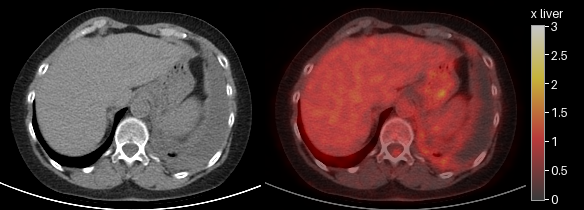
FDG PET/CT, axial view; left: CT; right: fused PET/CT.
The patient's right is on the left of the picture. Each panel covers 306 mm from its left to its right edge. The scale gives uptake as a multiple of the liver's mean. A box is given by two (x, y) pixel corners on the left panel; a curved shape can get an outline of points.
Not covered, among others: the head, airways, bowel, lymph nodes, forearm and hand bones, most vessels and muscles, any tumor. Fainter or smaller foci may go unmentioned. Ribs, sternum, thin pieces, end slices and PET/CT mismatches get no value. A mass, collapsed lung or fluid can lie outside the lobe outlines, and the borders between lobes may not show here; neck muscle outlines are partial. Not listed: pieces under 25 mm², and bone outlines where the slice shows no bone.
Lower chest and upper abdomen.
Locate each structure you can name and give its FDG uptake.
Structures:
Liver: (37, 33)-(191, 154); mean uptake on this slice 1.0 times the whole liver's mean
Right lower lobe: outline (122, 109) (125, 110) (115, 125) (110, 144) (97, 159) (85, 167) (63, 165) (54, 160) (44, 149) (33, 127) (34, 114) (39, 135) (58, 156) (84, 156) (91, 154) (108, 139) (116, 114)
Spleen: (162, 99)-(197, 132)
Stomach: (142, 58)-(193, 107); mean uptake 1.1 times the liver's
Aorta: (130, 99)-(150, 117); mean uptake 0.9 times the liver's
Inferior vena cava: (107, 99)-(116, 105)
Left deep back muscles: (133, 163)-(173, 188); mean uptake 0.3 times the liver's
Right deep back muscles: (75, 162)-(124, 186); mean uptake 0.3 times the liver's
Vertebra: (112, 118)-(148, 164); mean uptake 0.8 times the liver's
Right ribs: (38, 65)-(47, 74) and (28, 92)-(33, 102) and (29, 124)-(34, 139) and (103, 146)-(113, 156) and (50, 160)-(62, 170) and (84, 168)-(93, 172)
Left ribs: (218, 56)-(227, 68) and (227, 86)-(231, 95) and (229, 114)-(233, 127) and (208, 152)-(220, 166) and (174, 173)-(187, 177)